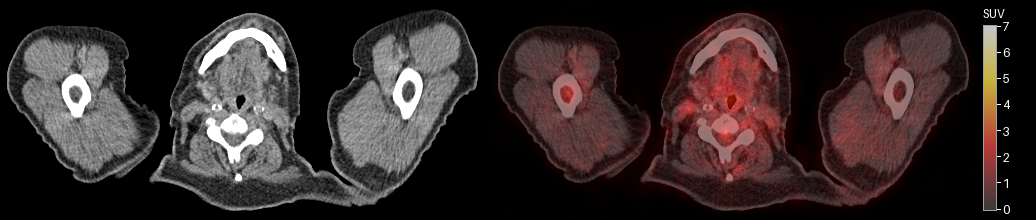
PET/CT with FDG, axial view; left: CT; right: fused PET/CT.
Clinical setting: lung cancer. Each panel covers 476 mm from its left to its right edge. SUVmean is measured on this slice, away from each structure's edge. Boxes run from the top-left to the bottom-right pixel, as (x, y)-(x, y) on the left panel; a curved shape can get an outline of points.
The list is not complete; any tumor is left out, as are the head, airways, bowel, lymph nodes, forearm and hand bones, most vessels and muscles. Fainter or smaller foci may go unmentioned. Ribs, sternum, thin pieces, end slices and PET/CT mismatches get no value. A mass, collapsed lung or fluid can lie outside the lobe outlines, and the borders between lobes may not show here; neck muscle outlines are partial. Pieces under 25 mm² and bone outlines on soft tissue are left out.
Level of the middle cervical spine.
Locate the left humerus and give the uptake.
At (393, 68)-(421, 118); SUVmean 0.9.
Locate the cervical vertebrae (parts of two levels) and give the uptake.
At (221, 114)-(246, 132) and outline (207, 119) (214, 120) (214, 126) (229, 147) (238, 147) (247, 137) (260, 137) (261, 141) (242, 147) (238, 151) (237, 161) (230, 161) (226, 148) (207, 135) (210, 126) (206, 123) and (249, 130)-(261, 138); SUVmean 1.5.
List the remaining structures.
Right humerus: (62, 74)-(90, 117); SUVmean 1.4